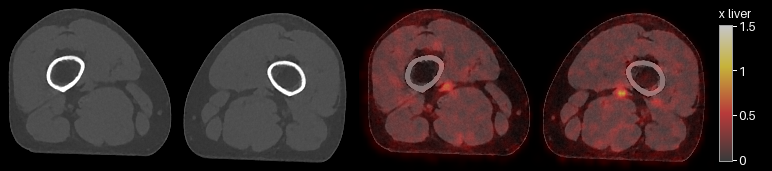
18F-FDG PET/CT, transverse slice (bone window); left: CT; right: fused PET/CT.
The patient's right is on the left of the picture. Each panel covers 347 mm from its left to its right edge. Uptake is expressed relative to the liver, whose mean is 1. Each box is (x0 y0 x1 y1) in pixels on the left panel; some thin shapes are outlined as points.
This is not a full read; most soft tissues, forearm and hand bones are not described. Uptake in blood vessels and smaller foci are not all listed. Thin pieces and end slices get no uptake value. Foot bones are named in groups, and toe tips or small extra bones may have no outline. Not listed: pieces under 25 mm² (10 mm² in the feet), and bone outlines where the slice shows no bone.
The slice passes through the thighs.
[{"structure": "left femur", "location": "(268 59 306 95)", "uptake": "mean uptake 0.1 times the liver's"}, {"structure": "right femur", "location": "(45 55 85 91)", "uptake": "mean uptake 0.1 times the liver's"}]